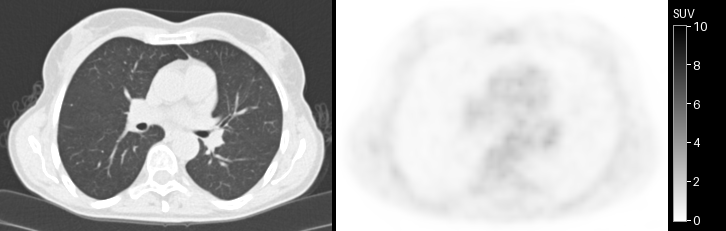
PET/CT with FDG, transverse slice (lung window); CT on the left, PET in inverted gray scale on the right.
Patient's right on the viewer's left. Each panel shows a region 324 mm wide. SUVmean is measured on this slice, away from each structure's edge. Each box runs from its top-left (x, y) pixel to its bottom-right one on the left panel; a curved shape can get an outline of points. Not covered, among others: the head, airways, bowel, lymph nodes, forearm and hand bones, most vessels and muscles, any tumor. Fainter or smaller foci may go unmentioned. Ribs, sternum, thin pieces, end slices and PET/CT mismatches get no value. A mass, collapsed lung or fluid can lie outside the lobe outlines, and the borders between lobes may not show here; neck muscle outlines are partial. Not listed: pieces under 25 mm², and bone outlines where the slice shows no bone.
The slice passes through the chest.
| Structure | Location | Uptake |
|---|---|---|
| left lower lobe | (185, 140) to (280, 199) | SUVmean about 0.5 |
| right lower lobe | (57, 121) to (164, 199) | SUVmean about 0.4 |
| right middle lobe | (76, 100) to (127, 123) | - |
| left upper lobe | (182, 40) to (282, 142) | SUVmean about 0.4 |
| right upper lobe | (57, 37) to (186, 133) | SUVmean about 0.3 |
| aorta | (154, 70) to (184, 100) and (173, 134) to (198, 160) | SUVmean about 1.6 |
| main pulmonary artery | (185, 66) to (213, 100) | SUVmean about 1.3 |
| pulmonary artery | (131, 110) to (163, 123) and (211, 134) to (221, 146) | - |
| left deep back muscles | (170, 194) to (203, 211) | SUVmean about 0.9 |
| right deep back muscles | (127, 194) to (159, 210) | SUVmean about 0.7 |
| left scapula | (272, 140) to (305, 183) | - |
| right scapula | (29, 136) to (56, 181) | - |
| sternum | (154, 33) to (190, 43) | - |
| vertebrae (parts of two levels) | outline (156, 146) (167, 147) (172, 152) (176, 169) (172, 174) (167, 169) (157, 169) (152, 175) (153, 182) (163, 186) (168, 181) (176, 181) (192, 193) (171, 190) (160, 194) (148, 190) (138, 197) (131, 197) (134, 187) (150, 176) (148, 154) and (162, 201) to (167, 211) | SUVmean about 1.8 |
| right ribs | (53, 89) to (64, 123) and (53, 146) to (59, 168) and (63, 177) to (76, 196) and (93, 197) to (119, 206) | - |
| left ribs | (274, 77) to (287, 109) and (281, 132) to (287, 153) and (262, 163) to (275, 186) and (208, 197) to (250, 208) | - |